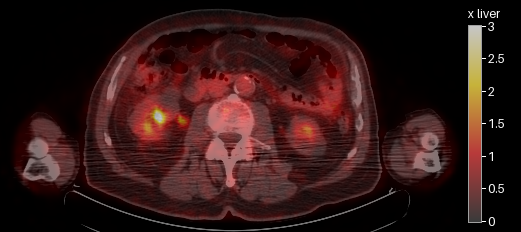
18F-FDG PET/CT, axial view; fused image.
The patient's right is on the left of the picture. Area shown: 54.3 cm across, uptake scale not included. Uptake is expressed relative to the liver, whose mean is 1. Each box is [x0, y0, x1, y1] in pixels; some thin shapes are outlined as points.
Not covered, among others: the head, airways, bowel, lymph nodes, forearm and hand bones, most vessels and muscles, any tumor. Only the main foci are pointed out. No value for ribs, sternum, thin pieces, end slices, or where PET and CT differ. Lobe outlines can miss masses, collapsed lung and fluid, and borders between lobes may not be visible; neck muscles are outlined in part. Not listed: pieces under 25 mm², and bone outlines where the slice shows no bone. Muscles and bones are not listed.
Abdominal level.
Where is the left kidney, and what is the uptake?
At [286, 116, 324, 155]; mean uptake 0.8 times the liver's.
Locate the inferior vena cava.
At [209, 85, 227, 96].
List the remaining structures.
Right kidney: [127, 94, 179, 139]; mean uptake 0.9 times the liver's
Aorta: [234, 76, 254, 94]; mean uptake 0.9 times the liver's
Increased uptake in or close to the right kidney lies at [153, 110, 163, 122]; peak over 3 x liver, where the scale ends.